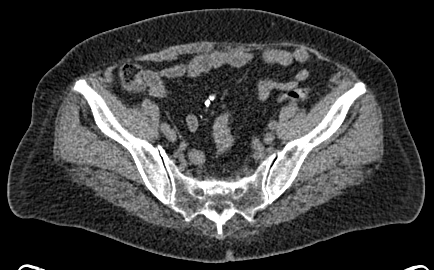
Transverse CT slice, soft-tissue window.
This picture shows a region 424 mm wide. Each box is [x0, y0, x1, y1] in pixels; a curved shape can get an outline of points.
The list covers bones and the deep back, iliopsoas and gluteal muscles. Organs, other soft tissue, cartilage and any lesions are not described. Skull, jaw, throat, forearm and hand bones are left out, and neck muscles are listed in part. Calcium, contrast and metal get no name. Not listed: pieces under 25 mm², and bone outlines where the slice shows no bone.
The slice passes through the pelvis.
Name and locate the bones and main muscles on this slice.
Left ilium: outline 356,83 363,84 363,93 350,101 337,128 307,152 292,182 268,202 267,178 279,152 291,141 314,129. The right ilium is at outline 79,80 86,81 100,95 113,117 130,134 157,149 169,180 169,200 166,203 148,188 130,150 108,136 96,122 87,98 74,89. The sacrum is at [162, 155, 272, 233]. Left deep back muscles: [230, 220, 244, 233]. Right deep back muscles at [191, 217, 213, 233]. The left gluteus maximus is at outline 344,169 360,170 363,177 355,185 308,206 289,219 262,225 261,217 271,207 297,194 311,181. The right gluteus maximus is at outline 73,169 100,170 129,184 144,197 164,204 177,217 178,225 173,228 159,225 125,210 74,182 68,174. Left gluteus medius: [302, 103, 380, 177]. Right gluteus medius: [54, 110, 138, 179]. Left gluteus minimus: outline 358,97 366,98 366,103 354,123 343,136 315,151 315,147 338,128 351,101. The right gluteus minimus is at outline 74,97 80,97 86,103 93,120 108,137 123,147 124,153 85,128 74,106. Left iliopsoas: [274, 83, 349, 140]. Right iliopsoas at [102, 90, 158, 140].